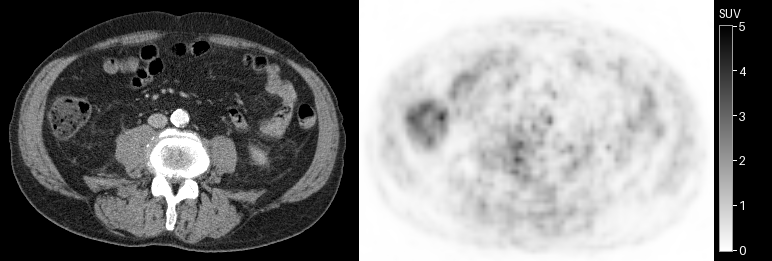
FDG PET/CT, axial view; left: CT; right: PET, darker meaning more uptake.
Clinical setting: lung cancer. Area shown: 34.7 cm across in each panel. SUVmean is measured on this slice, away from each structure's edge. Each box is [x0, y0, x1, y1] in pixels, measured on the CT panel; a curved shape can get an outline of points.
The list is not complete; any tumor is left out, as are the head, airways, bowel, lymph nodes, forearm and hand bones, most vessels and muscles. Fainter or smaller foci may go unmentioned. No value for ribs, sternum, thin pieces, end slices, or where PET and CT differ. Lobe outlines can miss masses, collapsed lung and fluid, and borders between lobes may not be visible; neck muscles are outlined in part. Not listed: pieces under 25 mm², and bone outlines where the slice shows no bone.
Abdomen.
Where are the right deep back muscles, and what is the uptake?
At [98, 191, 162, 233]; SUVmean 1.0.
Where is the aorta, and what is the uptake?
At [171, 110, 188, 126]; SUVmean 1.2.
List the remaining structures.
Left kidney: [251, 148, 265, 162]
Vertebrae (parts of two levels): [163, 130, 173, 133] and outline 166,140 198,143 207,156 207,167 191,176 182,175 192,169 197,159 188,146 179,142 165,142 160,147 160,143 and [151, 153, 165, 172] and [151, 176, 165, 195] and [186, 180, 198, 198] and outline 162,182 167,183 172,197 176,197 185,185 193,194 174,204 176,219 171,229 166,227 168,200 159,193
Right psoas: [117, 125, 151, 172]; SUVmean 1.2
Inferior vena cava: [148, 113, 167, 127]; SUVmean 1.0
Left deep back muscles: [180, 196, 236, 239]; SUVmean 1.0
Left psoas: [211, 137, 236, 176]; SUVmean 1.2